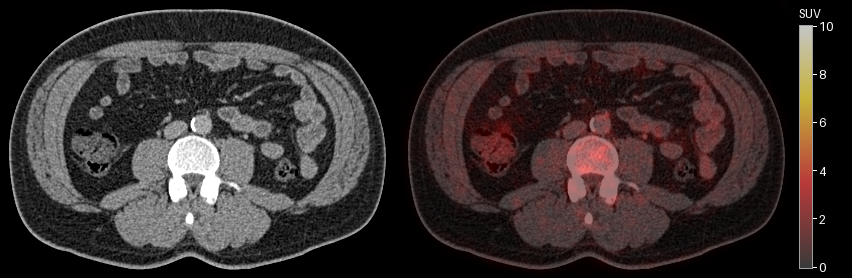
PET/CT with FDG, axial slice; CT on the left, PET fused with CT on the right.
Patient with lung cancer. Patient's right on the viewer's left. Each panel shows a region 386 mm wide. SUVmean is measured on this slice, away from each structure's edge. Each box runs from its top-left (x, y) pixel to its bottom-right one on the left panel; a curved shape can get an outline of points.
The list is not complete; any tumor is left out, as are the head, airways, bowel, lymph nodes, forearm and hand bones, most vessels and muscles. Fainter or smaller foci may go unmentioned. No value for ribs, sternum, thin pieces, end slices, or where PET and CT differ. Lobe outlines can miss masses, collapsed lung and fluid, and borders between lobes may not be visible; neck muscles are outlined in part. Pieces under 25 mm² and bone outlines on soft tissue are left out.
Abdominal level.
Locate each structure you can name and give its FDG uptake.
[{"structure": "aorta", "location": "(191, 115) to (212, 133)", "uptake": "mean SUV 1.2"}, {"structure": "IVC", "location": "(164, 121) to (187, 137)", "uptake": "mean SUV 1.1"}, {"structure": "left paraspinal muscles", "location": "(199, 194) to (266, 247)", "uptake": "mean SUV 0.6"}, {"structure": "right paraspinal muscles", "location": "(119, 195) to (184, 245)", "uptake": "mean SUV 0.6"}, {"structure": "left psoas muscle", "location": "(219, 138) to (252, 182)", "uptake": "mean SUV 0.9"}, {"structure": "right psoas muscle", "location": "(133, 138) to (169, 182)", "uptake": "mean SUV 0.9"}, {"structure": "vertebrae (parts of two levels)", "location": "(168, 135) to (223, 204) and (225, 181) to (239, 190) and (179, 186) to (186, 196) and (202, 186) to (209, 200) and (187, 214) to (192, 222)", "uptake": "mean SUV 2.2"}]